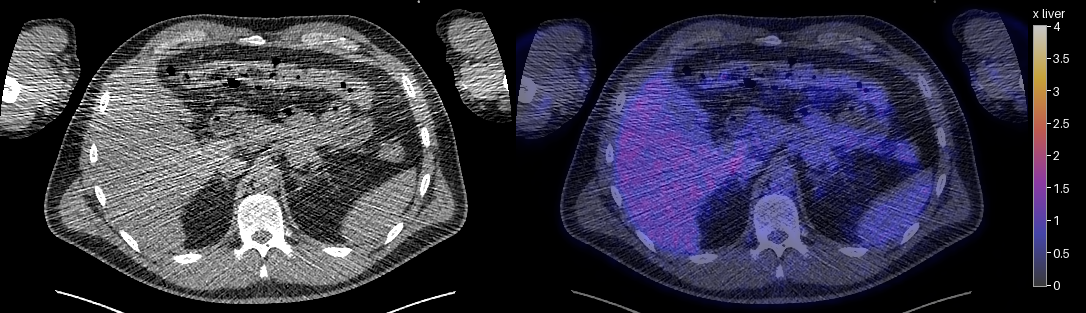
PET/CT with FDG, axial slice; left: CT; right: fused PET/CT.
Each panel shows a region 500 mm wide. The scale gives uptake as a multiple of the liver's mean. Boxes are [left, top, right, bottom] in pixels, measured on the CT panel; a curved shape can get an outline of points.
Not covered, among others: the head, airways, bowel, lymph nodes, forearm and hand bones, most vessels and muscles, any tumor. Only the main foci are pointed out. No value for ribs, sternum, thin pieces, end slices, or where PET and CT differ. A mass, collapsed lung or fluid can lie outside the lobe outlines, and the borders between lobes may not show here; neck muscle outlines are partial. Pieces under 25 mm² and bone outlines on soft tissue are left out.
Abdominal level.
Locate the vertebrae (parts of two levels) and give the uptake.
At [235, 194, 291, 258] and [261, 267, 265, 275]; mean uptake 0.5 times the liver's.
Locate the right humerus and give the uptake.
At [2, 76, 21, 102]; mean uptake 0.3 times the liver's.
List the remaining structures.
Left ribs: [403, 76, 414, 96] and [421, 128, 428, 144] and [421, 174, 428, 195] and [386, 224, 402, 243] and [324, 248, 351, 255]
Right adrenal gland: [215, 178, 229, 192]
Portal and splenic vein: [204, 138, 231, 151]
Sternum: [247, 36, 263, 43]
Stomach: [219, 104, 248, 120]
Left deep back muscles: [269, 250, 350, 281]; mean uptake 0.3 times the liver's
Right deep back muscles: [178, 253, 257, 284]; mean uptake 0.2 times the liver's
Liver: [98, 61, 241, 251]; mean uptake on this slice 1.0 times the whole liver's mean
Aorta: [253, 164, 278, 192]; mean uptake 0.7 times the liver's
Inferior vena cava: [216, 158, 246, 177]; mean uptake 0.9 times the liver's
Spleen: [338, 166, 417, 243]; mean uptake 0.7 times the liver's
Right ribs: [100, 93, 108, 110] and [91, 145, 96, 161] and [95, 187, 105, 204] and [121, 231, 139, 250] and [174, 254, 199, 263]
Pancreas: [242, 115, 329, 166]; mean uptake 0.6 times the liver's
Left adrenal gland: [290, 173, 312, 191]